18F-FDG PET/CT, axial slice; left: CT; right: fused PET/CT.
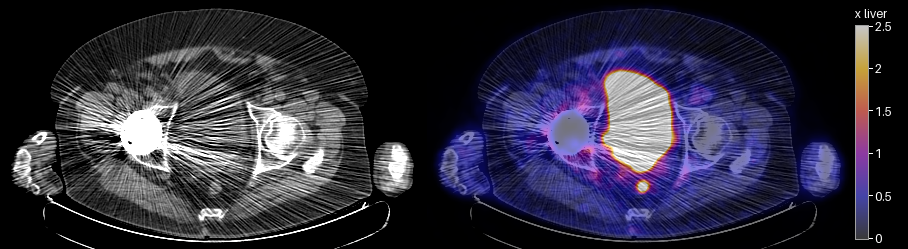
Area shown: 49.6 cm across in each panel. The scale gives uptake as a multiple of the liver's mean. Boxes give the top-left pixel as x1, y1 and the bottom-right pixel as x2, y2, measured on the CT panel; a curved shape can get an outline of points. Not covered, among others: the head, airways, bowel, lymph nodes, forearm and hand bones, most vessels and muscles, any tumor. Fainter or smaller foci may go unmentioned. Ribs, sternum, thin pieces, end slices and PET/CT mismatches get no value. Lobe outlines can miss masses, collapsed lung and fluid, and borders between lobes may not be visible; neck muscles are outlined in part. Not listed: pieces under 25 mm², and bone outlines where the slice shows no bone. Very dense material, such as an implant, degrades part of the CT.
Pelvic level.
[{"structure": "urinary bladder", "location": "x1=177 y1=71 x2=240 y2=133 and x1=230 y1=126 x2=235 y2=131", "uptake": "peak over 2.5 x liver, where the scale ends"}, {"structure": "left femoral artery", "location": "x1=274 y1=92 x2=284 y2=100"}, {"structure": "right external iliac or femoral artery", "location": "x1=146 y1=88 x2=153 y2=96"}, {"structure": "left femoral vein", "location": "x1=262 y1=94 x2=273 y2=103"}, {"structure": "right external iliac or femoral vein", "location": "x1=152 y1=93 x2=159 y2=101"}, {"structure": "left gluteus maximus", "location": "x1=233 y1=175 x2=324 y2=217", "uptake": "mean uptake 0.3 times the liver's"}, {"structure": "right gluteus maximus", "location": "x1=96 y1=158 x2=187 y2=220", "uptake": "mean uptake 0.4 times the liver's"}, {"structure": "right gluteus medius", "location": "x1=83 y1=120 x2=88 y2=123"}, {"structure": "left iliopsoas", "location": "x1=283 y1=99 x2=307 y2=114", "uptake": "mean uptake 0.3 times the liver's"}, {"structure": "right iliopsoas", "location": "x1=121 y1=91 x2=142 y2=103"}, {"structure": "left hip bone around the acetabulum", "location": "x1=247 y1=103 x2=294 y2=176", "uptake": "mean uptake 0.4 times the liver's"}, {"structure": "right hip bone", "location": "x1=122 y1=104 x2=176 y2=170", "uptake": "mean uptake 0.5 times the liver's"}, {"structure": "sacrum", "location": "x1=199 y1=208 x2=223 y2=219"}, {"structure": "left femur", "location": "x1=265 y1=115 x2=306 y2=157 and x1=305 y1=150 x2=322 y2=172", "uptake": "mean uptake 0.2 times the liver's"}, {"structure": "right femur", "location": "x1=122 y1=119 x2=152 y2=145", "uptake": "mean uptake 0.1 times the liver's"}]
Increased uptake in or close to the urinary bladder lies at x1=176 y1=71 x2=245 y2=163; peak over 2.5 x liver, where the scale ends.
There is also increased uptake at x1=211 y1=181 x2=221 y2=191 (peak over 2.5 x liver, where the scale ends), outside the named organs. Uptake is also increased at x1=200 y1=159 x2=226 y2=171 (peak over 2.5 x liver, where the scale ends).